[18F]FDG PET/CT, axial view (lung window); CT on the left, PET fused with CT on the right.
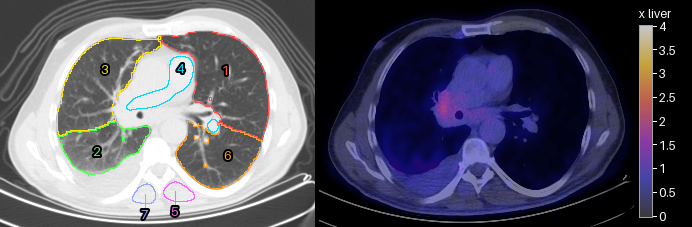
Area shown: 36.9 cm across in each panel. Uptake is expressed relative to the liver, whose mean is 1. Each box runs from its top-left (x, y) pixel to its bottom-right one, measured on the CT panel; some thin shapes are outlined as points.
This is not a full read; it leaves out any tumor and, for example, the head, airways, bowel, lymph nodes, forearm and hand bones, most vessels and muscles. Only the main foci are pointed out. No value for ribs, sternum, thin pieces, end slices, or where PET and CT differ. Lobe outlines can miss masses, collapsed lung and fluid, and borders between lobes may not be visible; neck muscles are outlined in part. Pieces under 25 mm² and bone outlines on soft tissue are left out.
Thoracic level.
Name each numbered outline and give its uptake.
1: left upper lobe, mean uptake 0.2 times the liver's
2: right lower lobe, mean uptake 0.6 times the liver's
3: right upper lobe, mean uptake 0.3 times the liver's
4: pulmonary artery, mean uptake 0.8 times the liver's
5: left deep back muscles, mean uptake 0.3 times the liver's
6: left lower lobe, mean uptake 0.2 times the liver's
7: right deep back muscles, mean uptake 0.5 times the liver's
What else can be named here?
Aorta: (136, 58) to (166, 88) and (161, 118) to (186, 143); mean uptake 0.8 times the liver's
Left scapula: (279, 131) to (289, 145)
Right scapula: outline (29, 141) (35, 145) (39, 156) (53, 171) (61, 174) (63, 179) (55, 176) (40, 159) (34, 156) (27, 145)
Sternum: (143, 22) to (172, 35)
Vertebrae (parts of two levels): (144, 139) to (170, 166) and (164, 170) to (172, 177) and (144, 172) to (155, 178) and (144, 175) to (173, 191)
Right ribs: (59, 48) to (82, 86) and (50, 105) to (55, 121) and (49, 132) to (56, 147) and (57, 157) to (72, 182) and outline (141, 163) (145, 170) (132, 192) (123, 198) (110, 201) (108, 199) (118, 195) (137, 177) (141, 169)
Left ribs: (257, 51) to (269, 72) and (269, 91) to (275, 110) and (262, 127) to (270, 153) and outline (172, 159) (191, 179) (209, 190) (223, 190) (245, 177) (248, 178) (229, 194) (205, 194) (193, 188) (175, 171)
There is a focus of increased uptake in the chest, right of the midline, next to the pulmonary artery and the right upper lobe (peak uptake 1.9 times the liver's mean), at (119, 94) to (129, 116).